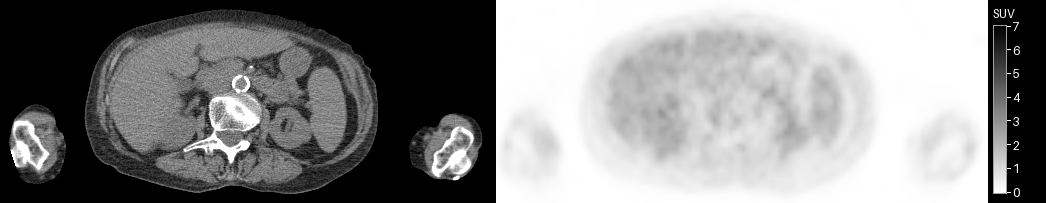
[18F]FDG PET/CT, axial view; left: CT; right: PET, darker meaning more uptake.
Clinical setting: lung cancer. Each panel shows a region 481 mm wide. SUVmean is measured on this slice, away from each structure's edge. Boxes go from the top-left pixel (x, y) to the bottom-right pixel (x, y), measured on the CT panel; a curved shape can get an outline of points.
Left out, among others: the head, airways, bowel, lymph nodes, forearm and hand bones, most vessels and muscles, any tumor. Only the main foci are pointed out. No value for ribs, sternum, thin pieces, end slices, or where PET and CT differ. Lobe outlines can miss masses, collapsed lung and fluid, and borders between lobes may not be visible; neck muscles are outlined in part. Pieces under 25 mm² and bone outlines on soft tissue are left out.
Abdominal level.
Gallbladder: (175, 79) to (185, 84). The left kidney is at (271, 107) to (311, 147), SUVmean 2.0, similar to the liver. Right kidney, (160, 99) to (193, 147), SUVmean 2.1, similar to the liver. Liver, outline (222, 27) (277, 33) (291, 44) (262, 55) (230, 54) (214, 60) (204, 59) (198, 45) (193, 52) (198, 63) (195, 71) (186, 77) (171, 75) (179, 91) (164, 115) (157, 141) (145, 152) (134, 149) (118, 130) (111, 109) (113, 85) (123, 62) (160, 39) (191, 30), SUVmean 1.9. Pancreas at (206, 62) to (231, 77). Spleen, (308, 67) to (345, 152), SUVmean 1.7, similar to the liver. The stomach is at (280, 47) to (308, 75), SUVmean 1.4, below the liver. The aorta is at (232, 76) to (250, 91). The inferior vena cava is at (203, 78) to (227, 92). Left deep back muscles, (237, 152) to (294, 181), SUVmean 0.9. The right deep back muscles are at (164, 153) to (225, 181), SUVmean 0.9. Left psoas: (261, 116) to (268, 134). Right psoas: (195, 112) to (203, 132). Left humerus, (432, 127) to (472, 175), SUVmean 0.3. Right humerus, (13, 121) to (47, 169), SUVmean 0.4. Vertebra, (209, 96) to (259, 131) and outline (212, 133) (226, 147) (234, 147) (241, 141) (250, 144) (247, 149) (240, 149) (231, 161) (228, 153) (219, 147) (214, 147) (211, 154) (206, 154) (203, 147) (189, 149) (188, 145) (202, 141), SUVmean 1.6.